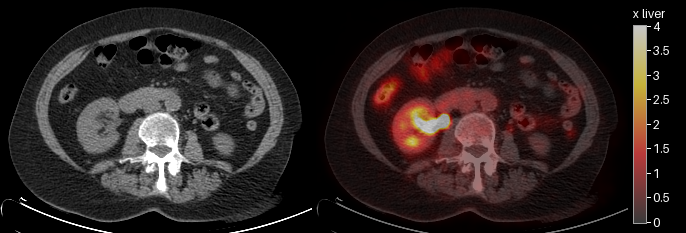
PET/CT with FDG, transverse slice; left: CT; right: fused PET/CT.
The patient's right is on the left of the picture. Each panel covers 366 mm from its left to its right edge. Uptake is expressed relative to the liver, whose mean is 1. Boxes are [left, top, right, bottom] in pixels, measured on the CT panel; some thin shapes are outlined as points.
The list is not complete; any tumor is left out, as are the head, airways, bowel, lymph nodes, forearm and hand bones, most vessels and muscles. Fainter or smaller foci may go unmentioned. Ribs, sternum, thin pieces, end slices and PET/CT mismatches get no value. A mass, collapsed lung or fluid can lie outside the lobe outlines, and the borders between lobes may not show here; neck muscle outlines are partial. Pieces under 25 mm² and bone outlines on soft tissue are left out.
Abdomen.
Left kidney: [213, 133, 234, 153]. Right kidney, [76, 98, 118, 152], mean uptake 1.7 times the liver's. Aorta [164, 96, 180, 110]: mean uptake 0.7 times the liver's. The inferior vena cava is at [142, 99, 159, 111]. The left deep back muscles are at [168, 170, 217, 202], mean uptake 0.2 times the liver's. Right deep back muscles, [103, 166, 154, 196], mean uptake 0.3 times the liver's. The left psoas is at [184, 132, 201, 160], mean uptake 0.2 times the liver's. The right psoas is at [124, 124, 139, 155], mean uptake 0.4 times the liver's. Vertebrae (parts of two levels) outline 156,113 167,114 176,122 176,148 187,161 180,162 178,171 174,170 168,160 162,164 162,188 158,187 159,165 156,161 147,164 129,160 120,162 123,159 139,157 148,151 163,158 172,151 165,144 148,146 139,135 144,120 and [169, 165, 174, 173]: mean uptake 0.7 times the liver's.
Increased uptake in or close to the right kidney lies at [89, 136, 102, 146] and [92, 107, 133, 135]; highest among them: peak above 4 times the liver's mean, the top of the scale.
There is increased uptake outside the named organs at [69, 84, 77, 91] (peak uptake 2.1 times the liver's mean).